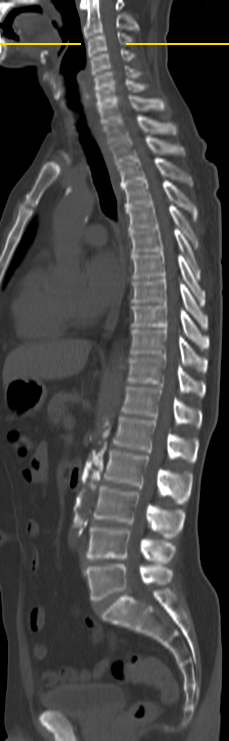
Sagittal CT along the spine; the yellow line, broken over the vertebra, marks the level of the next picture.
The line runs through the body of C3.
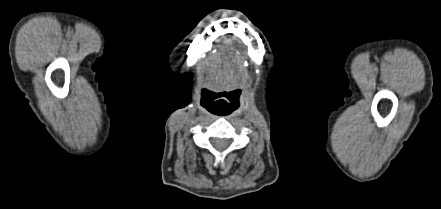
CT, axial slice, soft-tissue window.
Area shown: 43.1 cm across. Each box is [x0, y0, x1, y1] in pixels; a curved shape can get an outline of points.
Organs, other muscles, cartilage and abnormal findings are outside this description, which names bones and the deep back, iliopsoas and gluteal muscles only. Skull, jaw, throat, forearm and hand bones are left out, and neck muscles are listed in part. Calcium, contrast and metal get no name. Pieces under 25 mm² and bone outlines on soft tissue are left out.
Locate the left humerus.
At [371, 89, 397, 127].
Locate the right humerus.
At [46, 57, 69, 98].
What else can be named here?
C3 vertebra: [191, 119, 250, 164]